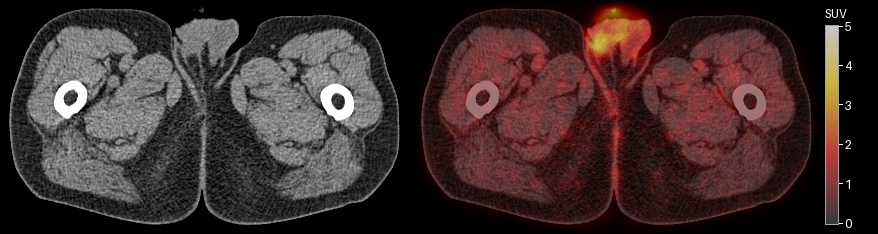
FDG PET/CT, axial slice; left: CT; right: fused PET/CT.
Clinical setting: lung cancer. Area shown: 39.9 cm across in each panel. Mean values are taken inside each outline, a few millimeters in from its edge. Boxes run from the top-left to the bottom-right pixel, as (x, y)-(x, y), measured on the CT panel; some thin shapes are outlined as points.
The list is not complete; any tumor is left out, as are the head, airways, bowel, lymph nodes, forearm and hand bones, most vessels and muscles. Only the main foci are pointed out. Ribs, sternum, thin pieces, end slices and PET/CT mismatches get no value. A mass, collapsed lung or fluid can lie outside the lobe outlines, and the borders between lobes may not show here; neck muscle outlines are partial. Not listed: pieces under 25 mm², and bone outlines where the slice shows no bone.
Level of the upper thighs, below the pelvic bones.
| Structure | Location | Uptake |
|---|---|---|
| left gluteus maximus | (286, 134)-(356, 195) | SUVmean 0.6 |
| right gluteus maximus | (48, 134)-(130, 196) | SUVmean 0.7 |
| left femur | (320, 83)-(353, 120) | SUVmean 0.6 |
| right femur | (54, 80)-(86, 117) | SUVmean 0.7 |